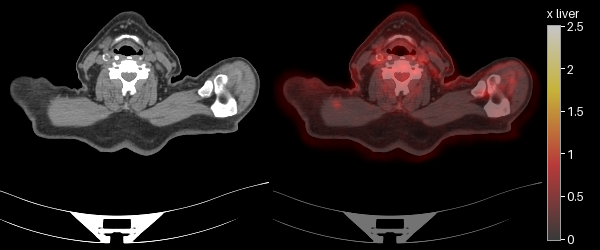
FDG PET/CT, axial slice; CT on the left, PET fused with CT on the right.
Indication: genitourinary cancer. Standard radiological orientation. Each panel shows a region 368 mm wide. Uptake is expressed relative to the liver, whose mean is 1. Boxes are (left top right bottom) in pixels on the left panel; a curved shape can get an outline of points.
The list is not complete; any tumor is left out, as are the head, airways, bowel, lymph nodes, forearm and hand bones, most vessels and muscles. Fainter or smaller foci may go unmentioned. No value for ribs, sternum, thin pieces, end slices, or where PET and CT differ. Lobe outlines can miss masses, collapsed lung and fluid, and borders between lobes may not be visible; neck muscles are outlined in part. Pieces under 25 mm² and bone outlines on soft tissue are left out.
The slice passes through the middle of the neck.
Left clavicle (198 81 212 95): mean uptake 0.4 times the liver's. The left scapula is at (212 74 236 117), mean uptake 0.4 times the liver's. The cervical vertebra is at (109 60 148 94), mean uptake 0.7 times the liver's.